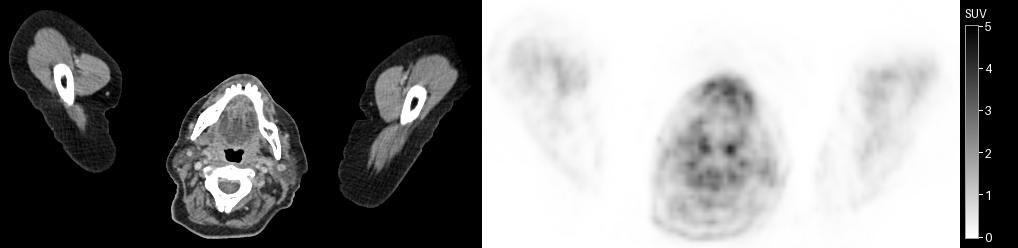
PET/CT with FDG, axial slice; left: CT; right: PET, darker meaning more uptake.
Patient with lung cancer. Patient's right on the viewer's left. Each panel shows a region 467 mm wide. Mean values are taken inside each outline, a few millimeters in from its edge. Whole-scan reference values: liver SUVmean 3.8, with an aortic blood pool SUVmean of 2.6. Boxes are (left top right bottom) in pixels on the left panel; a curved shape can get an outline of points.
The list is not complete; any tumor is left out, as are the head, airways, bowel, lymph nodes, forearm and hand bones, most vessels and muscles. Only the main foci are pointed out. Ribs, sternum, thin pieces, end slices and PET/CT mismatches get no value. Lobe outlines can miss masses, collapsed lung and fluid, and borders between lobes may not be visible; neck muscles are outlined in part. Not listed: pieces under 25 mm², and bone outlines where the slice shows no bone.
Level of the upper cervical spine.
| Structure | Location | Uptake |
|---|---|---|
| left humerus | (401 85 425 124) | SUVmean 0.5 |
| right humerus | (54 63 73 104) | SUVmean 0.5 |
| cervical vertebra | (205 165 254 212) | SUVmean 2.1 |